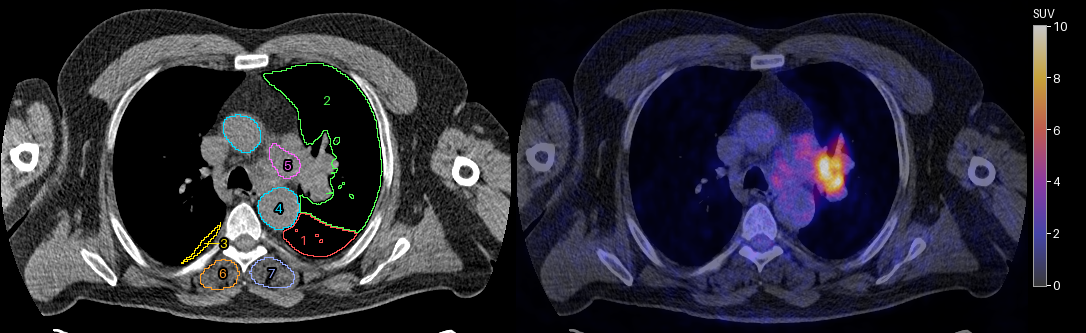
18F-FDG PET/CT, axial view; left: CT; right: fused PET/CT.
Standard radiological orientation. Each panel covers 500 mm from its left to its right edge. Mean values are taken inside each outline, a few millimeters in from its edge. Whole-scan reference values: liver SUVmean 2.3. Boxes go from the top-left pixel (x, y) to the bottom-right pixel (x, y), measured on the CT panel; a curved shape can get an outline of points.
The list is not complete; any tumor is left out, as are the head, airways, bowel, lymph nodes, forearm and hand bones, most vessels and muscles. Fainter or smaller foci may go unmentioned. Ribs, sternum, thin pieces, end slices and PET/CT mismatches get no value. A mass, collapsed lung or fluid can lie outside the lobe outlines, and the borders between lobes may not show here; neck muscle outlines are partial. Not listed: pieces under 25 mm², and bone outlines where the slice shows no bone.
The slice passes through the chest.
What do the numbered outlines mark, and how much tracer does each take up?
1: left lower lobe, SUVmean about 0.5, well below the liver
2: left upper lobe, SUVmean about 0.5, well below the liver
3: right lower lobe
4: aorta, SUVmean about 1.9, below the liver
5: pulmonary artery
6: right deep back muscles, SUVmean about 0.8
7: left deep back muscles, SUVmean about 0.7
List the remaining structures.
Right upper lobe: (114, 66) to (243, 263); SUVmean about 0.5, well below the liver
Left humerus: (452, 156) to (478, 185); SUVmean about 0.8
Right humerus: (10, 143) to (38, 170); SUVmean about 0.6
Left scapula: outline (402, 237) (407, 239) (408, 248) (397, 258) (387, 262) (370, 280) (362, 283) (363, 278) (372, 274) (389, 258) (397, 241); SUVmean about 1.2
Right scapula: outline (83, 249) (101, 258) (114, 274) (116, 278) (114, 284) (86, 262) (81, 253); SUVmean about 1.0
Sternum: (235, 54) to (267, 68)
Vertebra: (226, 203) to (260, 239) and (223, 247) to (267, 270); SUVmean about 1.9
Right ribs: outline (158, 68) (126, 105) (120, 116) (113, 144) (109, 147) (109, 131) (121, 100) (132, 86) and outline (112, 217) (133, 242) (140, 258) (145, 262) (145, 266) (138, 263) (127, 252) (115, 232) and (178, 241) to (222, 273)
Left ribs: outline (354, 76) (373, 93) (387, 120) (391, 151) (390, 186) (383, 175) (377, 116) and outline (378, 217) (376, 230) (364, 249) (348, 263) (334, 266) (332, 264) (351, 250)
An area of increased uptake lies in the chest, left of the midline, next to the left upper lobe and the pulmonary artery, covering (282, 134) to (332, 197); peak over SUV 10, where the scale ends. Focal uptake in the chest, left of the midline, at (255, 171) to (266, 187): peak SUV 4.7 in this picture. There is a focus of increased uptake in the chest, left of the midline, next to the pulmonary artery (peak SUV 4.1 in this picture), at (263, 161) to (271, 176).